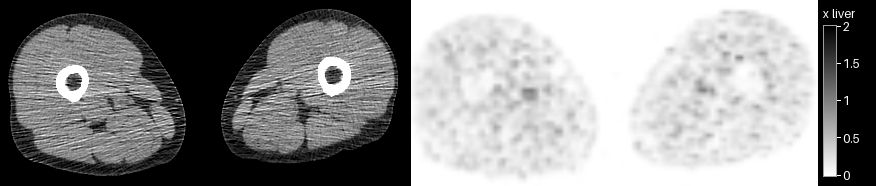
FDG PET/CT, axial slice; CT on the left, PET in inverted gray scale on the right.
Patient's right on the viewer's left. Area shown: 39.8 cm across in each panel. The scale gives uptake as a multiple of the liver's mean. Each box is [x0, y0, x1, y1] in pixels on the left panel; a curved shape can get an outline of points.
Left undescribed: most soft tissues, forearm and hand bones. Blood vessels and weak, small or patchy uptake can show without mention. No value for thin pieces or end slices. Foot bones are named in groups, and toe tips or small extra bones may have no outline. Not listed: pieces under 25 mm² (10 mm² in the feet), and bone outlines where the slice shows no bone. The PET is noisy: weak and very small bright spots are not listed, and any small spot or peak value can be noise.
Thighs.
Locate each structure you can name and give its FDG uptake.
Outlined structures:
- Left femur: [317, 56, 351, 96]; mean uptake 0.1 times the liver's
- Right femur: [56, 64, 88, 102]; mean uptake 0.1 times the liver's